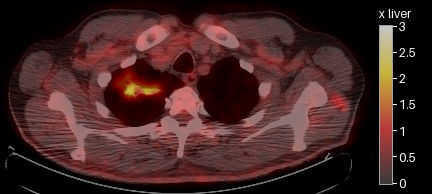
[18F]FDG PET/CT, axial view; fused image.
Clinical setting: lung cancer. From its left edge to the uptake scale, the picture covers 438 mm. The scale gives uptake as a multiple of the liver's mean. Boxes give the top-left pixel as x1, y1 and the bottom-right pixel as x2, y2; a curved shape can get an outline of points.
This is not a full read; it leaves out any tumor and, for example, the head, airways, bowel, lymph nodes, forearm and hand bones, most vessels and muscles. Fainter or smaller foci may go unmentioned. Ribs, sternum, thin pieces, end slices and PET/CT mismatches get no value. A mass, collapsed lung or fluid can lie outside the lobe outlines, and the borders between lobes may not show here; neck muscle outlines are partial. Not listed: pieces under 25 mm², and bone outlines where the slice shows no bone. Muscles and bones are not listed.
Level of the thoracic inlet.
[{"structure": "upper lobe of the left lung", "location": "x1=199 y1=57 x2=257 y2=122", "uptake": "about 0.2 x liver"}, {"structure": "upper lobe of the right lung", "location": "x1=106 y1=61 x2=182 y2=124", "uptake": "about 0.3 x liver"}, {"structure": "left lobe of the thyroid", "location": "x1=189 y1=37 x2=208 y2=53"}]
There is a focus of increased uptake in the right lung field, in or next to the upper lobe of the right lung (up to 2.3 x liver), at x1=124 y1=82 x2=159 y2=97.